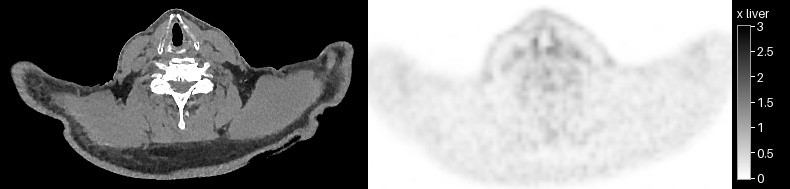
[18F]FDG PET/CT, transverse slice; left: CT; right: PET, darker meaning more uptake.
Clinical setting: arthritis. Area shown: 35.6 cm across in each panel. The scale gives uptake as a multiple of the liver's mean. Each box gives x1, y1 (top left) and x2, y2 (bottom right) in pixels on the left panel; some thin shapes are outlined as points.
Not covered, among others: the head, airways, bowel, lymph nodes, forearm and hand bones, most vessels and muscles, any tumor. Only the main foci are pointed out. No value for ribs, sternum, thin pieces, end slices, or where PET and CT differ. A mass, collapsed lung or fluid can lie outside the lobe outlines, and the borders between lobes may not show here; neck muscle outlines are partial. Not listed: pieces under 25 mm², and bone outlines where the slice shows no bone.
Lower neck.
Structures:
- Left deep back muscles (part): x1=190 y1=105 x2=212 y2=133; mean uptake 0.3 times the liver's
- Right deep back muscles (part): x1=147 y1=105 x2=172 y2=131; mean uptake 0.3 times the liver's
- Cervical vertebrae (parts of three levels): x1=173 y1=59 x2=192 y2=62 and x1=151 y1=60 x2=212 y2=81 and x1=151 y1=79 x2=167 y2=88 and outline 204,79 212,83 212,88 201,84 200,87 190,89 181,111 184,123 184,127 181,128 179,127 181,112 178,103 171,94 171,89 179,94 184,94 199,80 and x1=151 y1=85 x2=170 y2=93 and x1=191 y1=86 x2=210 y2=94; mean uptake 0.6 times the liver's